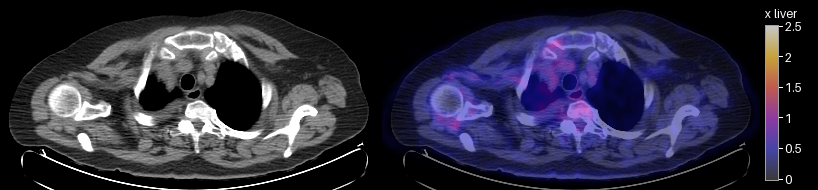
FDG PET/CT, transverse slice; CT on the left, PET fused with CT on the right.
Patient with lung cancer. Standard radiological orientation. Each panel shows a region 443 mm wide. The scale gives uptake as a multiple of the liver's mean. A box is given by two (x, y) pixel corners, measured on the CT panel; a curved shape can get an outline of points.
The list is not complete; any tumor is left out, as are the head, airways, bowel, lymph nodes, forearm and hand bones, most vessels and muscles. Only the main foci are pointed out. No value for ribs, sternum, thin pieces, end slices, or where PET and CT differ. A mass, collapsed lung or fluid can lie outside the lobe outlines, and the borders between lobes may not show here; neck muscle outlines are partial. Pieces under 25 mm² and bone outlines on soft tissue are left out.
The slice passes through the thoracic inlet.
| Structure | Location | Uptake |
|---|---|---|
| left upper lobe | (206, 62)-(260, 129) | mean uptake 0.2 times the liver's |
| right upper lobe | (142, 79)-(179, 109) | - |
| left deep back muscles | (201, 135)-(224, 154) | mean uptake 0.3 times the liver's |
| right deep back muscles | (165, 134)-(191, 152) | mean uptake 0.4 times the liver's |
| left clavicle | (206, 50)-(217, 60) | - |
| right clavicle | (158, 47)-(174, 58) | - |
| right humerus | (48, 84)-(83, 117) | mean uptake 0.3 times the liver's |
| left scapula | outline (302, 104) (312, 105) (316, 114) (304, 115) (299, 120) (299, 130) (291, 152) (285, 155) (289, 144) (288, 137) (283, 133) (267, 137) (286, 125) (294, 110) | mean uptake 0.4 times the liver's |
| right scapula | (73, 102)-(109, 120) and (77, 133)-(91, 149) | mean uptake 0.6 times the liver's |
| sternum | (166, 30)-(213, 49) | - |
| vertebrae (parts of two levels) | (185, 101)-(210, 118) and (203, 119)-(224, 138) and (170, 121)-(193, 134) and (185, 129)-(199, 152) | - |
| right ribs | (135, 68)-(148, 97) and (135, 113)-(152, 125) | - |
| left ribs | (226, 39)-(247, 66) and (262, 84)-(270, 108) and outline (213, 111) (216, 117) (230, 129) (242, 132) (257, 131) (258, 134) (250, 138) (241, 138) (225, 133) (212, 121) (211, 114) | - |